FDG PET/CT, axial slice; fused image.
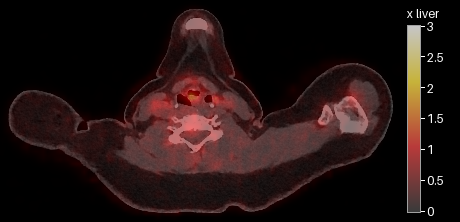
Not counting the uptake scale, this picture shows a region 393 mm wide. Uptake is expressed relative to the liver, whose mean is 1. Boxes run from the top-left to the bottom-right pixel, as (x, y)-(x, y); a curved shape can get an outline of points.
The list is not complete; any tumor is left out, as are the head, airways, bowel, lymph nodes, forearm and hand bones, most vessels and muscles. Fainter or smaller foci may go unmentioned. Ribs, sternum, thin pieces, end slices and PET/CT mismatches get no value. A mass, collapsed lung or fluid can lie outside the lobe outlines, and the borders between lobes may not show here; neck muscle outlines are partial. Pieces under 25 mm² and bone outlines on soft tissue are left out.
Level of the middle cervical spine.
Anatomy and uptake:
Left deep back muscles (part): (205, 151)-(214, 159)
Left clavicle: (316, 105)-(333, 124)
Left scapula: (334, 96)-(367, 140); mean uptake 0.4 times the liver's
Cervical vertebrae (parts of two levels): (167, 113)-(218, 130) and (214, 130)-(221, 133) and (205, 134)-(222, 141) and (168, 136)-(189, 146); mean uptake 0.8 times the liver's
A focus of increased uptake lies at the level of the middle of the neck, near the midline, in front of the spine, at (189, 94)-(194, 99); peak uptake 1.5 times the liver's mean.